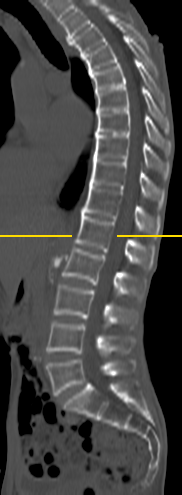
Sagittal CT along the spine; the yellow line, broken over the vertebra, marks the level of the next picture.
Level: L1.
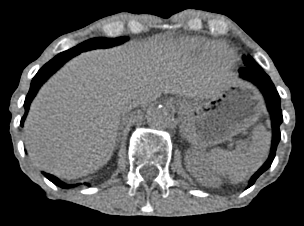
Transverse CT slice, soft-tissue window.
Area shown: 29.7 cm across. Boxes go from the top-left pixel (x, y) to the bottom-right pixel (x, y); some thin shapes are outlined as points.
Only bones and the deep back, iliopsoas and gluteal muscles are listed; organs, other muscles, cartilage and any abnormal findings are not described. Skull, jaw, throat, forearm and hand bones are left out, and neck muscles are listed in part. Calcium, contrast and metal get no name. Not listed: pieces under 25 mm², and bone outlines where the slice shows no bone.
| Structure | Location |
|---|---|
| part of T12 | (143, 204) to (151, 211) |
| L1 vertebra | (126, 129) to (177, 195) |
| left 6th rib | (255, 53) to (268, 68) |
| left 7th rib | (277, 87) to (285, 97) |
| left 8th rib | (283, 110) to (288, 123) |
| left 9th rib | (281, 130) to (287, 141) |
| left 10th rib | (271, 156) to (277, 169) |
| left 11th rib | (240, 186) to (254, 195) |
| left 12th rib | (191, 190) to (207, 195) |
| right 6th rib | (55, 39) to (66, 51) |
| right 7th rib | (29, 65) to (39, 77) |
| right 8th rib | (18, 95) to (23, 106) |
| right 9th rib | (14, 115) to (20, 126) |
| right 10th rib | (18, 141) to (23, 155) |
| right 11th rib | (44, 178) to (56, 189) |
| right 12th rib | (81, 189) to (96, 192) |
| left deep back muscles | (155, 190) to (211, 214) |
| right deep back muscles | (97, 189) to (142, 211) |
| left psoas | (175, 155) to (179, 165) |
| right psoas | (120, 159) to (123, 169) |